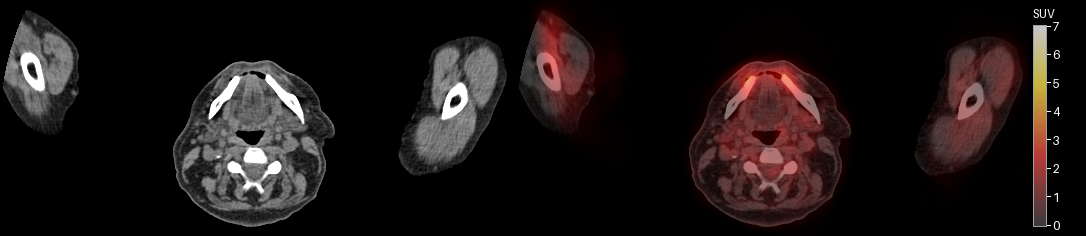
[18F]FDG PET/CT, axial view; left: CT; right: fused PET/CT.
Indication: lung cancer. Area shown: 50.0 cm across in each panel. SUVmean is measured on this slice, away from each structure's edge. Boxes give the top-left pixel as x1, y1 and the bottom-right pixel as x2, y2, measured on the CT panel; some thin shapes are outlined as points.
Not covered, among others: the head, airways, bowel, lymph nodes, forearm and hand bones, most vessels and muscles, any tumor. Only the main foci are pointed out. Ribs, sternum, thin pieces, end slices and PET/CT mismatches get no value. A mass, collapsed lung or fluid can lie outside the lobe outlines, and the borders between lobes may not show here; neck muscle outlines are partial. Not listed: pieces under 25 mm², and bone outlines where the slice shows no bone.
Level of the middle cervical spine.
[{"structure": "left humerus", "location": "x1=441 y1=83 x2=467 y2=119", "uptake": "SUVmean about 0.7"}, {"structure": "right humerus", "location": "x1=21 y1=52 x2=44 y2=90", "uptake": "SUVmean about 1.5"}, {"structure": "cervical vertebrae (parts of two levels)", "location": "x1=244 y1=148 x2=263 y2=162 and x1=269 y1=162 x2=280 y2=168 and x1=228 y1=164 x2=242 y2=174 and x1=267 y1=168 x2=279 y2=173 and x1=244 y1=180 x2=262 y2=192"}]
A focus of increased uptake lies at the level of the middle of the neck, over 4 cm in front of the spine, at x1=226 y1=73 x2=240 y2=90; peak SUV 3.2 in this picture. Focal uptake at the level of the middle of the neck, over 4 cm in front of the spine, at x1=259 y1=71 x2=278 y2=89: peak SUV 3.1 in this picture.